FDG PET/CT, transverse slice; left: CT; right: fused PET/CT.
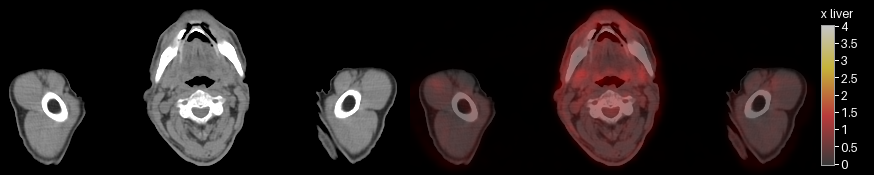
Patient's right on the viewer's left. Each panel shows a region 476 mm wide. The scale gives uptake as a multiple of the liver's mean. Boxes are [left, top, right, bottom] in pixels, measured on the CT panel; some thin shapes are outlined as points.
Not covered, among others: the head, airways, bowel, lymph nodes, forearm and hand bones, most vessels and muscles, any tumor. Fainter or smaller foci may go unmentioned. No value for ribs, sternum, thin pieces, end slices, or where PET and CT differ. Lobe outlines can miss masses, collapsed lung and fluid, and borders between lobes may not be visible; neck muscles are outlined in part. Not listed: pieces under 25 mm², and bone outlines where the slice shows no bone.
Level of the upper cervical spine.
On this slice:
- Left humerus: [335, 90, 360, 118]; about 0.2 x liver
- Right humerus: [42, 92, 66, 121]; about 0.3 x liver
- Cervical vertebra: [177, 90, 224, 123]; about 0.7 x liver